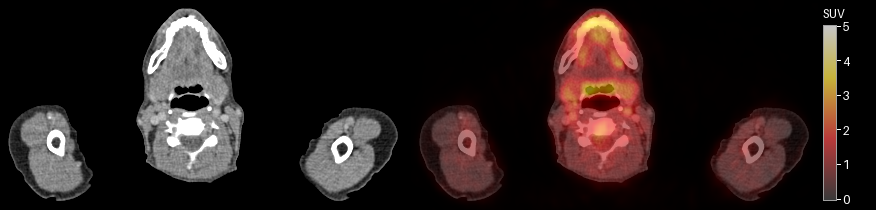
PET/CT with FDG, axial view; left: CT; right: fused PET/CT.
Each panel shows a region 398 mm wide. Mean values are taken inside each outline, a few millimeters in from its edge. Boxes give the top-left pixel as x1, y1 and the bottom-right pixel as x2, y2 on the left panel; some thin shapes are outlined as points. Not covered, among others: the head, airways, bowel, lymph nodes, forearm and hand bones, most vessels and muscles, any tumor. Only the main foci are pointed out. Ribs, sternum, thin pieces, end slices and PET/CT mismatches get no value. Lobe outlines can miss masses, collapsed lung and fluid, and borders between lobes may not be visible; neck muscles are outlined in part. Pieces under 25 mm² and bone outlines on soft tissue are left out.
Level of the middle cervical spine.
| Structure | Location | Uptake |
|---|---|---|
| left humerus | x1=331 y1=137 x2=351 y2=163 | SUVmean about 0.7 |
| right humerus | x1=47 y1=130 x2=65 y2=156 | SUVmean about 0.9 |
| cervical vertebrae (parts of three levels) | x1=183 y1=113 x2=193 y2=115 and x1=166 y1=119 x2=204 y2=133 and x1=191 y1=136 x2=216 y2=159 and x1=168 y1=137 x2=177 y2=146 | SUVmean about 2.2 |
There is a focus of increased uptake at the level of the middle of the neck, over 4 cm in front of the spine, near the midline (peak SUV 3.8 in this picture), at x1=170 y1=17 x2=204 y2=30. There is a focus of increased uptake at the level of the middle of the neck, near the midline, in front of the spine (peak SUV 3.8 in this picture), at x1=172 y1=83 x2=204 y2=94.